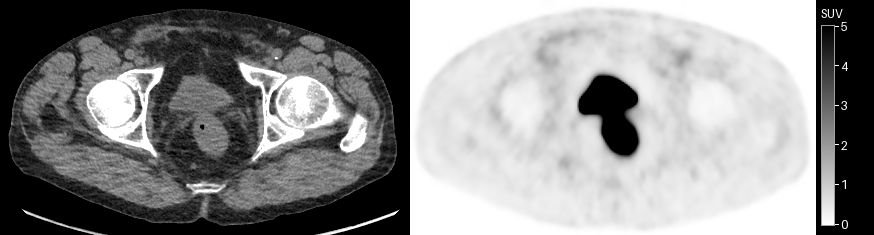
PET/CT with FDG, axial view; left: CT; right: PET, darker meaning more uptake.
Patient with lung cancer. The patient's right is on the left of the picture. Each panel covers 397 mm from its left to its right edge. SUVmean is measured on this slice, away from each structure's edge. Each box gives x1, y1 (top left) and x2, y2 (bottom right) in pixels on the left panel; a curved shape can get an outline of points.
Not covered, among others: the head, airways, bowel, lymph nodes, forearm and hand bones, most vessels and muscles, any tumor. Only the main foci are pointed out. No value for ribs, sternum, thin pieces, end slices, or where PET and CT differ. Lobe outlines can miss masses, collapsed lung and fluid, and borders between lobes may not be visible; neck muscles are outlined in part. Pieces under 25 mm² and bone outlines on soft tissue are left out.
Pelvic level.
The urinary bladder is at x1=170 y1=76 x2=231 y2=112, peak above SUV 5, the top of the scale. Left femoral artery: x1=272 y1=49 x2=282 y2=59. The right external iliac or femoral artery is at x1=124 y1=49 x2=134 y2=59. Left femoral vein: x1=264 y1=56 x2=273 y2=65. Right external iliac or femoral vein: x1=134 y1=56 x2=143 y2=65. Left gluteus maximus x1=226 y1=150 x2=374 y2=207: SUVmean 0.5. Right gluteus maximus, x1=36 y1=141 x2=181 y2=207, SUVmean 0.5. Right gluteus medius x1=23 y1=79 x2=60 y2=138: SUVmean 0.5. The right gluteus minimus is at x1=55 y1=85 x2=75 y2=125, SUVmean 0.6. The left iliopsoas is at x1=281 y1=47 x2=317 y2=73, SUVmean 0.7. Right iliopsoas, x1=85 y1=45 x2=121 y2=71, SUVmean 0.6. Left hip bone around the acetabulum outline 240,63 286,77 271,93 269,107 273,115 284,118 303,132 301,136 269,148 255,158 264,132 262,95 244,77: SUVmean 0.9. Right hip bone around the acetabulum x1=101 y1=68 x2=162 y2=153: SUVmean 0.9. Coccyx or lowest sacrum at x1=190 y1=184 x2=222 y2=193. The left femur is at x1=276 y1=76 x2=341 y2=130 and x1=341 y1=115 x2=366 y2=151, SUVmean 0.3. Right femur x1=86 y1=79 x2=134 y2=127: SUVmean 0.3.
On PET there is increased uptake at x1=169 y1=76 x2=227 y2=151, in or next to the urinary bladder (peak above SUV 5, the top of the scale).
There is also increased uptake at x1=205 y1=147 x2=226 y2=154 (peak above SUV 5, the top of the scale).